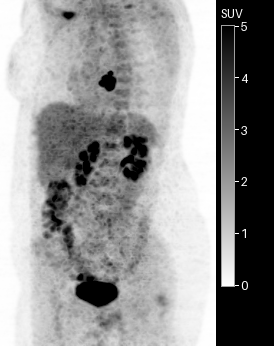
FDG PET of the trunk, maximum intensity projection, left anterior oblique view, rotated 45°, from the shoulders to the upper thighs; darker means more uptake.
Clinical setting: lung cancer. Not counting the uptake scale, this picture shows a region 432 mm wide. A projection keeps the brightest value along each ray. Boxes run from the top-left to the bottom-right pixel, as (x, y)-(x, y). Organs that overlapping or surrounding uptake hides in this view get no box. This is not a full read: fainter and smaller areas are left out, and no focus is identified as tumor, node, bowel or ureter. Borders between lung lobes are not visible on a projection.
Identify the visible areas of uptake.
Visible uptake, head to foot:
Liver: (31, 100)-(124, 195); around SUV 2.9 as projected
Spleen: (122, 110)-(160, 151); around SUV 2.4 as projected
Left kidney: (117, 128)-(155, 187); peak above the display maximum of SUV 5
Right kidney: (65, 134)-(105, 193); peak above the display maximum of SUV 5
Bladder: (74, 272)-(120, 309); peak above the display maximum of SUV 5
Focal uptake in the right lung field, in or next to the lower lobe of the right lung, at (98, 70)-(117, 91): peak above the display maximum of SUV 5. A focus of increased uptake lies at the level of the lower neck or upper chest, 14 cm right of the midline, at (60, 11)-(76, 19); peak above the display maximum of SUV 5.
Further increased uptake at (47, 209)-(63, 231), (63, 235)-(73, 249), (62, 225)-(72, 235) and (51, 194)-(58, 202) (highest among them: peak above the display maximum of SUV 5) lies outside the named organs, though on this projection it may overlap them. There is also increased uptake at (56, 180)-(69, 193) and (47, 182)-(53, 187) on this projection (highest among them: peak above the display maximum of SUV 5).